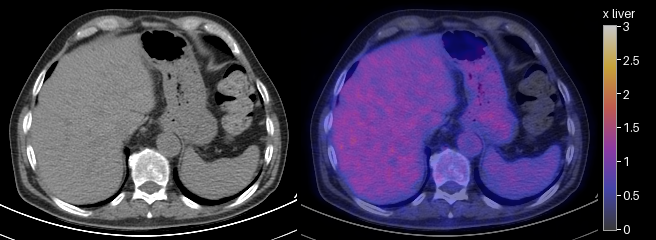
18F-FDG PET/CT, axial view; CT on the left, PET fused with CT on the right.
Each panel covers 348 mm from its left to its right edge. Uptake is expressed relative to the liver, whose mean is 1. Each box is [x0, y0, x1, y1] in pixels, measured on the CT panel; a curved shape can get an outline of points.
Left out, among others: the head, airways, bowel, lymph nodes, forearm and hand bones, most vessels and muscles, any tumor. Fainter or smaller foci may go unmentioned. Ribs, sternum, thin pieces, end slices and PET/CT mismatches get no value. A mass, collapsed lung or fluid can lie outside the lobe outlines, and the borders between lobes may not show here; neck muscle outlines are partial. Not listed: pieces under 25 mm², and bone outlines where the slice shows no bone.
Lower chest and upper abdomen.
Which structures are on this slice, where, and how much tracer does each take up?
Structures:
- Liver: [31, 34, 153, 203]; mean uptake on this slice 1.0 times the whole liver's mean
- Left lower lobe: outline 174,171 180,184 190,194 198,198 217,201 234,197 214,204 195,202 191,198 186,197 177,185
- Right lower lobe: [94, 195, 115, 206] and [46, 66, 52, 76]
- Left upper lobe: [211, 37, 229, 51]
- Spleen: [180, 145, 258, 198]; mean uptake 0.8 times the liver's
- Stomach: [139, 28, 216, 144]; mean uptake 0.8 times the liver's
- Aorta: [156, 132, 180, 156]; mean uptake 0.8 times the liver's
- Inferior vena cava: [119, 123, 134, 136]
- Left deep back muscles: [154, 200, 194, 217]; mean uptake 0.4 times the liver's
- Right deep back muscles: [107, 201, 146, 216]; mean uptake 0.4 times the liver's
- Vertebra: [132, 150, 168, 203]; mean uptake 0.8 times the liver's
- Right ribs: [33, 71, 44, 95] and [24, 114, 30, 132] and [27, 147, 34, 169] and [110, 194, 122, 205] and [55, 199, 91, 215]
- Left ribs: [257, 82, 268, 102] and [266, 119, 272, 134] and [265, 146, 272, 162] and [231, 185, 257, 205] and [182, 197, 198, 208]